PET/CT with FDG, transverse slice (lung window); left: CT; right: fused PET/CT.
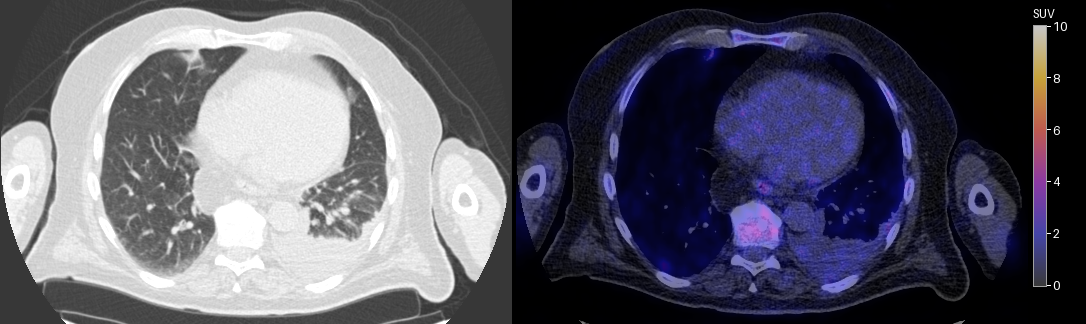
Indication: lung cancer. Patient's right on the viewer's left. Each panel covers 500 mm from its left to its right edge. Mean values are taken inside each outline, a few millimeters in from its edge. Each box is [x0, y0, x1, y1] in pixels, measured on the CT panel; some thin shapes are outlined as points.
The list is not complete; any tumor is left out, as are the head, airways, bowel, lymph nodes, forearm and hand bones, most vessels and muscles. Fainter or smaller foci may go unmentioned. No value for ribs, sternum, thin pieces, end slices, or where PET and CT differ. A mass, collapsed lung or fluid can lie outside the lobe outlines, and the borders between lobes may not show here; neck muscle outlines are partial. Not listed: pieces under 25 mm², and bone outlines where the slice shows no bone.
Thoracic level.
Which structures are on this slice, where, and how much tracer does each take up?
Left lower lobe, [300, 161, 387, 241], SUVmean 0.9. Right lower lobe [100, 123, 214, 276]: SUVmean 0.7. Right middle lobe, [107, 46, 247, 147], SUVmean 0.4. The left upper lobe is at outline 314,55 325,55 342,64 370,98 385,140 385,162 366,160 341,167 348,153 351,133 349,103 331,75 314,60, SUVmean 0.5. Myocardium outline 315,88 334,92 342,98 348,115 347,134 336,159 322,173 308,179 295,179 294,172 316,163 334,142 338,115 331,101 323,97 309,100 287,127 269,134 262,145 260,134 297,95: SUVmean 1.2. The left atrium is at [243, 149, 293, 184], SUVmean 1.5. The right atrium is at [198, 98, 256, 159], SUVmean 1.5. Left ventricle, [263, 98, 337, 171], SUVmean 1.4. Right ventricle [231, 71, 314, 134]: SUVmean 1.4. The aorta is at [268, 200, 299, 231], SUVmean 1.4. The left deep back muscles are at [244, 271, 287, 294], SUVmean 0.8. Right deep back muscles [189, 269, 231, 293]: SUVmean 0.7. Left humerus, [452, 183, 477, 215], SUVmean 0.9. The right humerus is at [4, 165, 29, 198], SUVmean 1.2. The sternum is at [216, 30, 271, 46]. Vertebrae (parts of two levels) [218, 201, 263, 248] and [215, 255, 263, 274] and [234, 283, 239, 291]: SUVmean 2.9. The right ribs are at [104, 66, 130, 113] and [94, 134, 102, 159] and [88, 173, 99, 198] and [100, 218, 114, 242] and [140, 272, 173, 286]. The left ribs are at [362, 80, 379, 110] and [386, 130, 394, 159] and [388, 178, 396, 204] and [370, 224, 381, 249] and [306, 275, 340, 291].